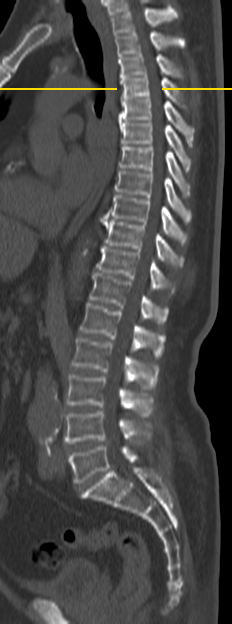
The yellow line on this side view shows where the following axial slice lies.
Level: T4.
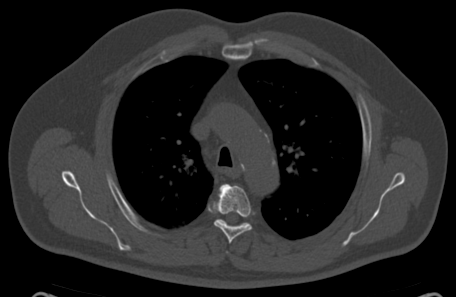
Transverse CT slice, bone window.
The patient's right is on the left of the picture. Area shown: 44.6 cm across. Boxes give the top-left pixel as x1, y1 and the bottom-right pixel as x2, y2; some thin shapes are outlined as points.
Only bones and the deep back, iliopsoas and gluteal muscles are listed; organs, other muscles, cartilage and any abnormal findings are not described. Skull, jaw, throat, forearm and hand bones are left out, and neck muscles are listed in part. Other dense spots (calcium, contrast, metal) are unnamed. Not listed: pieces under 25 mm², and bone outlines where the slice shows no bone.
[{"structure": "T4 vertebra", "location": "x1=218 y1=184 x2=250 y2=217 and x1=214 y1=219 x2=251 y2=241"}, {"structure": "left 3rd rib", "location": "x1=309 y1=59 x2=319 y2=67"}, {"structure": "left 4th rib", "location": "x1=358 y1=96 x2=371 y2=160"}, {"structure": "right 3rd rib", "location": "x1=134 y1=51 x2=166 y2=77"}, {"structure": "right 4th rib", "location": "outline 107,175 136,216 137,221 149,232 141,231 127,220 112,194"}, {"structure": "right 5th rib", "location": "x1=209 y1=204 x2=215 y2=215"}, {"structure": "sternum", "location": "x1=222 y1=42 x2=252 y2=59"}, {"structure": "left scapula", "location": "outline 399,172 404,175 404,181 384,195 376,216 343,244 351,232 360,229 370,219 379,204 381,195 394,175"}, {"structure": "right scapula", "location": "outline 63,171 73,174 85,206 110,226 120,241 129,247 128,249 119,248 110,229 88,214 82,206 78,192 64,182 61,175"}, {"structure": "left deep back muscles", "location": "x1=234 y1=233 x2=271 y2=261"}, {"structure": "right deep back muscles", "location": "x1=187 y1=230 x2=225 y2=257"}]